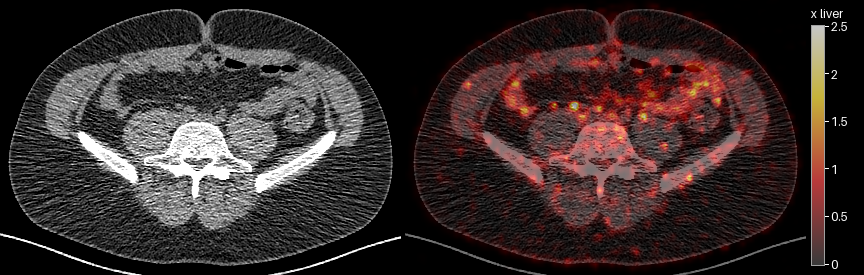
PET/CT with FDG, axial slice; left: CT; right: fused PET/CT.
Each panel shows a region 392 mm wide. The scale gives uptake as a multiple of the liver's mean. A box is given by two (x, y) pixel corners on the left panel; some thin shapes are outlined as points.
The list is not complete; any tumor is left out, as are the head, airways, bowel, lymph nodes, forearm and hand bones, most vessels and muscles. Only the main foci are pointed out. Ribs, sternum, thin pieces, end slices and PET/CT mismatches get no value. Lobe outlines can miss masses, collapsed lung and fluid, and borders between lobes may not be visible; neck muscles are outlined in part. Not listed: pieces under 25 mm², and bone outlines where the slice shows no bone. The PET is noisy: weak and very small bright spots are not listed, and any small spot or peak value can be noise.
Lower abdomen, at the iliac crests.
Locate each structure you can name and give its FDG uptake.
Left common iliac artery at (215, 110)-(226, 120). Right common iliac artery at (184, 104)-(196, 116). Left common iliac vein at (193, 112)-(217, 123). The right common iliac vein is at (173, 112)-(188, 120). The left deep back muscles are at (201, 183)-(254, 226), mean uptake 0.2 times the liver's. Right deep back muscles, (140, 175)-(189, 222), mean uptake 0.3 times the liver's. Right gluteus medius at (98, 164)-(106, 170). Left psoas (226, 115)-(274, 159): mean uptake 0.2 times the liver's. Right psoas (123, 109)-(172, 154): mean uptake 0.2 times the liver's. The left ilium is at outline (329, 132) (334, 132) (333, 140) (320, 156) (265, 190) (257, 191) (255, 183) (260, 175) (305, 154), mean uptake 0.4 times the liver's. Right ilium, outline (80, 132) (131, 164) (136, 180) (132, 182) (98, 159) (83, 145) (78, 137), mean uptake 0.3 times the liver's. Vertebra, (144, 121)-(251, 194), mean uptake 0.5 times the liver's.
There is increased uptake outside the named organs at (166, 103)-(172, 108) (peak above 2.5 times the liver's mean, the top of the scale).